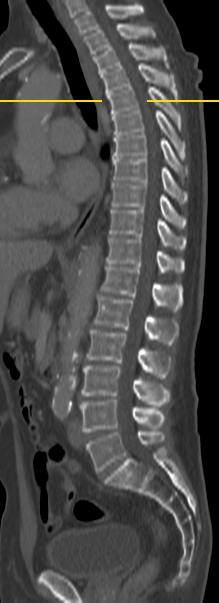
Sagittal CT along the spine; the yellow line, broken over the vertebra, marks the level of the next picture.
Level: T5.
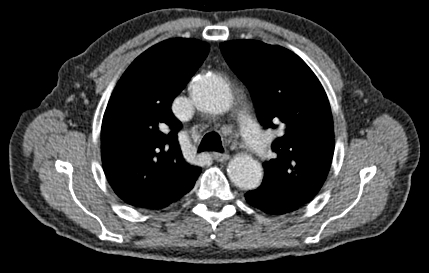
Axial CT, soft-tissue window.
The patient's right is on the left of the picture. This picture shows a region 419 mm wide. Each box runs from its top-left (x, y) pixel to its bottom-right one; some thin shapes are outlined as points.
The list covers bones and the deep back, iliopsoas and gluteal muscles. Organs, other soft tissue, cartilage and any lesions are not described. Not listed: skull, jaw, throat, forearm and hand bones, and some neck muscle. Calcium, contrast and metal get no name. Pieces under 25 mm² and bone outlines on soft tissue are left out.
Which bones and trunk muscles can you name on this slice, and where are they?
Labeled structures:
T5 vertebra: (198, 168) to (231, 199) and (193, 206) to (235, 227)
Part of T6: (224, 205) to (231, 209)
Left 3rd rib: outline (290, 46) (308, 57) (323, 74) (334, 93) (337, 103) (335, 110) (330, 104) (323, 83)
Left 4th rib: (332, 142) to (343, 175)
Left 5th rib: (304, 193) to (328, 216)
Left 6th rib: (235, 197) to (251, 213)
Right 3rd rib: outline (110, 85) (108, 101) (101, 116) (100, 130) (93, 141) (93, 122) (95, 121) (96, 109)
Right 4th rib: (93, 163) to (104, 192)
Right 5th rib: (113, 206) to (148, 221)
Sternum: (202, 26) to (228, 40)
Left scapula: outline (372, 166) (375, 172) (363, 185) (357, 202) (344, 214) (330, 220) (322, 229) (317, 241) (307, 241) (320, 231) (326, 221) (339, 215) (351, 205) (359, 192) (360, 171)
Right scapula: outline (58, 160) (67, 162) (72, 167) (71, 186) (77, 200) (96, 216) (108, 231) (120, 235) (120, 241) (100, 237) (100, 223) (75, 201) (69, 189) (68, 176) (58, 171) (55, 166)
Left deep back muscles: (219, 217) to (257, 242)
Right deep back muscles: (169, 216) to (209, 239)